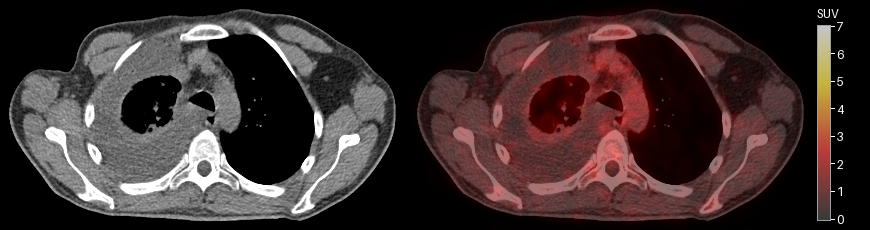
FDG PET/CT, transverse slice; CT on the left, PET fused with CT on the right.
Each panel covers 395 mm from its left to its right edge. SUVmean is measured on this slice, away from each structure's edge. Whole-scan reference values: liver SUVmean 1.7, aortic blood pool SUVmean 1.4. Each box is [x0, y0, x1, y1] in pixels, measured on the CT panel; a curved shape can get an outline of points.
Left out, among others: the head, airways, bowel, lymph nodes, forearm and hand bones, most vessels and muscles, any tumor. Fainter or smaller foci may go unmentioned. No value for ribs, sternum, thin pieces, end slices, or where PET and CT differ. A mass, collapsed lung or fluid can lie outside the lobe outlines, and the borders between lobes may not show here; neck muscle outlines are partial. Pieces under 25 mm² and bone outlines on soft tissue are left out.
Chest.
[{"structure": "left lower lobe", "location": "[225, 150, 292, 183]", "uptake": "SUVmean about 0.4, well below the liver"}, {"structure": "left upper lobe", "location": "[210, 35, 313, 171]", "uptake": "SUVmean about 0.4, well below the liver"}, {"structure": "right upper lobe", "location": "[122, 77, 179, 131]", "uptake": "SUVmean about 0.9, below the liver"}, {"structure": "aorta", "location": "[217, 87, 238, 126]"}, {"structure": "left deep back muscles", "location": "[207, 184, 238, 206]", "uptake": "SUVmean about 0.8"}, {"structure": "right deep back muscles", "location": "[168, 183, 200, 203]", "uptake": "SUVmean about 1.0"}, {"structure": "left scapula", "location": "outline 352,134 358,136 358,141 341,151 331,171 315,185 310,194 311,206 301,212 294,212 294,206 333,165 340,138", "uptake": "SUVmean about 1.3"}, {"structure": "right scapula", "location": "outline 50,127 64,133 69,159 97,189 112,199 112,207 104,201 86,200 80,196 84,191 83,180 68,162 62,147 46,136", "uptake": "SUVmean about 1.3"}, {"structure": "sternum", "location": "[182, 24, 226, 40]"}, {"structure": "vertebrae (parts of two levels)", "location": "[196, 130, 215, 140] and [170, 140, 238, 190]", "uptake": "SUVmean about 1.5"}, {"structure": "right ribs", "location": "[114, 43, 140, 69] and [85, 106, 93, 126] and [88, 144, 101, 163] and outline 185,155 185,166 170,178 163,190 132,194 119,187 120,184 156,181 172,171"}, {"structure": "left ribs", "location": "[257, 30, 295, 76] and [314, 114, 321, 137] and outline 222,155 227,164 245,179 265,186 283,188 283,192 268,196 244,188 237,176 221,165 and [302, 157, 313, 173]"}]